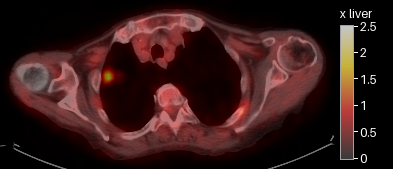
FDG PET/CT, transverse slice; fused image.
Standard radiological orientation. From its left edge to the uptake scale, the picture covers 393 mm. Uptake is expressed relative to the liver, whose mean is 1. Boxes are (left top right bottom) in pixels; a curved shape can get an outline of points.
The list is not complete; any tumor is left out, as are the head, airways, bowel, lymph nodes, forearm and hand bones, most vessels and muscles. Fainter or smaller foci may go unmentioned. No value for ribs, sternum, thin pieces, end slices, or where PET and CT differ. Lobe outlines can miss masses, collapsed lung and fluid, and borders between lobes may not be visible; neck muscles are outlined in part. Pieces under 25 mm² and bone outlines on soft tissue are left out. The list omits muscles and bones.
Chest.
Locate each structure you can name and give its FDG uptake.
Structures:
- Left lower lobe: (205 115 227 123)
- Left upper lobe: (167 29 239 121); mean uptake 0.1 times the liver's
- Right upper lobe: (102 43 167 130); mean uptake 0.2 times the liver's
- Left thyroid lobe: (156 37 167 45)
- Right thyroid lobe: (150 38 156 45)
A focus of increased uptake lies in the right lung field, in or next to the right upper lobe, at (104 72 111 80); peak uptake 2.0 times the liver's mean.